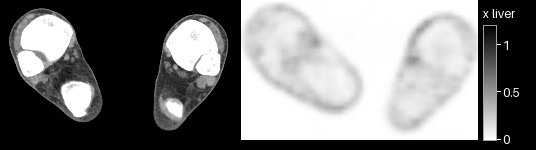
18F-FDG PET/CT, transverse slice; left: CT; right: PET, darker meaning more uptake.
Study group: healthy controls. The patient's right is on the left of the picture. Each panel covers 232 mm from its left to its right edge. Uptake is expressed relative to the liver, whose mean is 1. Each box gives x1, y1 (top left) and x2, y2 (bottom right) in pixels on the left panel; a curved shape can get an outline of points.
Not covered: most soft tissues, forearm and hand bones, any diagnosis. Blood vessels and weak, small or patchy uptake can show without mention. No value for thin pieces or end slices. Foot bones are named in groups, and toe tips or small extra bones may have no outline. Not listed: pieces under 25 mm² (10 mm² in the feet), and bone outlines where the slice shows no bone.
The slice passes through the ankles or feet.
Structures:
Left fibula: x1=196 y1=53 x2=220 y2=75; mean uptake 0.1 times the liver's
Right fibula: x1=18 y1=50 x2=43 y2=76; mean uptake 0.1 times the liver's
Left tibia: x1=166 y1=20 x2=217 y2=69; mean uptake 0.1 times the liver's
Right tibia: x1=21 y1=15 x2=72 y2=62; mean uptake 0.1 times the liver's
Left tarsal bones: x1=165 y1=100 x2=182 y2=117
Right tarsal bones: x1=61 y1=81 x2=91 y2=116; mean uptake 0.2 times the liver's